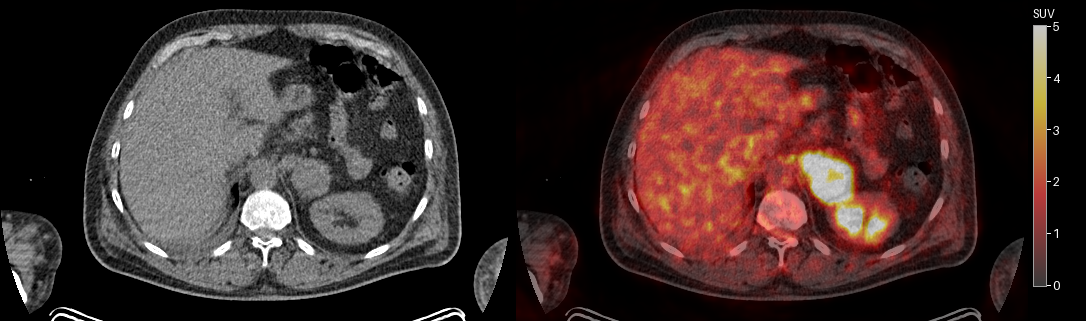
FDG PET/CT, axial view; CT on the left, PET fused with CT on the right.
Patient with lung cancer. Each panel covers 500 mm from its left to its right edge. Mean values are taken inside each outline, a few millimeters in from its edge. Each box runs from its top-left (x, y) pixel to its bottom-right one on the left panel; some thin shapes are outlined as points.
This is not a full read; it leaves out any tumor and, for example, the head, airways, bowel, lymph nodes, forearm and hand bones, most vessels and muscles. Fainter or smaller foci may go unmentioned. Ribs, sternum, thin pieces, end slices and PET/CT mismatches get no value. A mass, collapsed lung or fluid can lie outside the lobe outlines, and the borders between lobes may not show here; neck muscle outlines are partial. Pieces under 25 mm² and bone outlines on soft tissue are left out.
The slice passes through the abdomen.
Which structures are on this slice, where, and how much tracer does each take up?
| Structure | Location | Uptake |
|---|---|---|
| left kidney | (309, 191) to (384, 243) | SUVmean 3.0 |
| liver | (120, 47) to (287, 247) | SUVmean 1.8 |
| pancreas | (289, 112) to (314, 136) | SUVmean 1.2 |
| stomach | (280, 84) to (314, 111) | SUVmean 1.6 |
| aorta | (252, 162) to (277, 188) | SUVmean 1.5 |
| inferior vena cava | (229, 155) to (239, 165) | - |
| left deep back muscles | (272, 249) to (344, 284) | SUVmean 0.7 |
| right deep back muscles | (186, 249) to (257, 284) | SUVmean 0.8 |
| vertebra | (241, 191) to (291, 229) and (252, 239) to (281, 265) | SUVmean 1.7 |
| right ribs | (124, 100) to (133, 117) and (112, 141) to (119, 156) and (112, 189) to (122, 211) and (144, 241) to (166, 256) and (212, 243) to (228, 254) | - |
| left ribs | (417, 97) to (425, 113) and (426, 138) to (431, 157) and (414, 197) to (427, 219) and (297, 239) to (314, 254) and (366, 244) to (388, 256) | - |
Increased uptake in or close to the left kidney lies at (321, 204) to (346, 233) and (351, 216) to (369, 235); brightest of these: peak above SUV 5, the top of the scale.
There is also increased uptake at (287, 153) to (335, 202) (peak above SUV 5, the top of the scale).